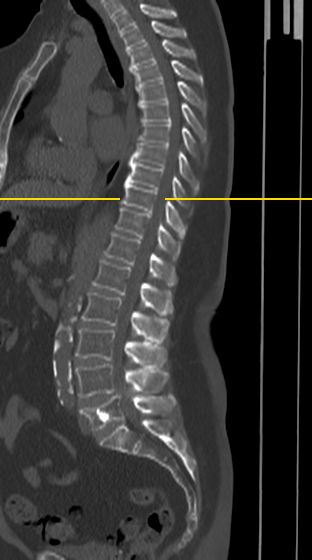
The yellow line on this side view shows where the following axial slice lies.
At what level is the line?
The slice is at T10.
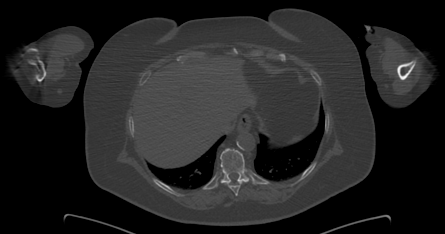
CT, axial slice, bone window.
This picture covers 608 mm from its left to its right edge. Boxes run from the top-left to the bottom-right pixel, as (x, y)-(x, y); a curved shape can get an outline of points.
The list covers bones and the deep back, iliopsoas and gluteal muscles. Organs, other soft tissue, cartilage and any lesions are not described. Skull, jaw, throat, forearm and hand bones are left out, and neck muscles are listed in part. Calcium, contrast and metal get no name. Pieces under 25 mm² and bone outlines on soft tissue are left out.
Structures:
Part of T9: (225, 182)-(242, 195)
T10 vertebra: (221, 149)-(248, 183)
Left 7th rib: (311, 72)-(321, 84)
Left 8th rib: (325, 113)-(328, 132)
Left 9th rib: (291, 163)-(315, 186)
Left 10th rib: (246, 170)-(268, 184)
Right 7th rib: (140, 71)-(150, 85)
Right 8th rib: (129, 117)-(133, 136)
Right 9th rib: (154, 179)-(184, 196)
Right 10th rib: (203, 173)-(220, 189)
Left humerus: (397, 60)-(415, 80)
Right humerus: (29, 49)-(46, 81)
Left deep back muscles: (240, 186)-(277, 200)
Right deep back muscles: (190, 187)-(232, 207)